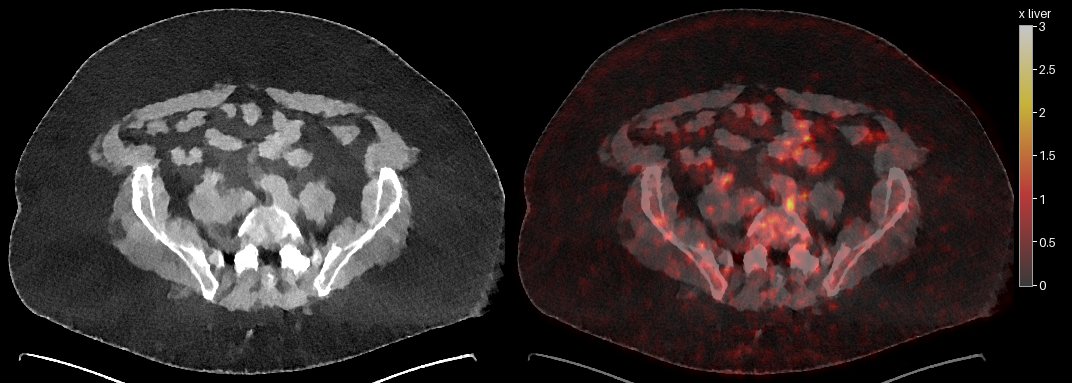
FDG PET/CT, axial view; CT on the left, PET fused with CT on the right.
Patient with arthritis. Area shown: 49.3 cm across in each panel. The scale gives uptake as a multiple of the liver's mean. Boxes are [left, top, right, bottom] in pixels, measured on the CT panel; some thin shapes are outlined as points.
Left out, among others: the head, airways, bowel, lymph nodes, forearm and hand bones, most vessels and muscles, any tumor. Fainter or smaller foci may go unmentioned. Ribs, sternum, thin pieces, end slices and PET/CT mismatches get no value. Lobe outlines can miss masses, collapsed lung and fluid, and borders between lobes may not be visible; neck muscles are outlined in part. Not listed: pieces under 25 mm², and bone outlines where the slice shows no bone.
Pelvis.
Left iliac artery [261, 175, 288, 192]: mean uptake 0.7 times the liver's. The right iliac artery is at [230, 189, 240, 195]. Left iliac vein [270, 190, 298, 214]: mean uptake 1.0 times the liver's. The right iliac vein is at [228, 196, 247, 212], mean uptake 0.7 times the liver's. Left deep back muscles [274, 275, 313, 306]: mean uptake 0.3 times the liver's. Right deep back muscles, [221, 270, 263, 308], mean uptake 0.2 times the liver's. The left gluteus medius is at outline 404,204 407,207 407,228 397,254 379,261 350,282 338,285 339,272 390,223, mean uptake 0.2 times the liver's. Right gluteus medius, outline 120,210 129,212 157,244 183,262 195,278 195,288 187,288 152,269 137,265 120,251 114,241 122,232, mean uptake 0.2 times the liver's. The left iliacus is at outline 371,178 377,181 378,192 377,208 370,225 361,234 341,245 334,245 331,233 347,219 358,217 362,195, mean uptake 0.2 times the liver's. Left psoas, [299, 184, 332, 221], mean uptake 0.2 times the liver's. The right psoas is at [191, 184, 230, 226], mean uptake 0.3 times the liver's. The right iliacus is at outline 154,184 163,189 167,214 195,229 198,235 196,245 176,240 162,226 154,209, mean uptake 0.2 times the liver's. Left ilium, outline 380,166 388,166 396,175 400,186 399,204 390,219 339,267 330,290 325,296 320,296 314,281 329,251 337,246 347,248 368,230 374,219, mean uptake 0.5 times the liver's. Right ilium, outline 145,163 151,165 151,202 156,219 174,243 199,249 204,254 208,270 218,283 213,300 203,296 202,286 188,264 146,227 134,208 134,172, mean uptake 0.6 times the liver's. The sacrum is at [208, 249, 225, 268] and [305, 249, 320, 265] and [283, 249, 300, 260] and [235, 252, 250, 259]. Vertebra, [238, 208, 299, 248] and [242, 255, 256, 270] and [283, 255, 300, 273], mean uptake 0.9 times the liver's.